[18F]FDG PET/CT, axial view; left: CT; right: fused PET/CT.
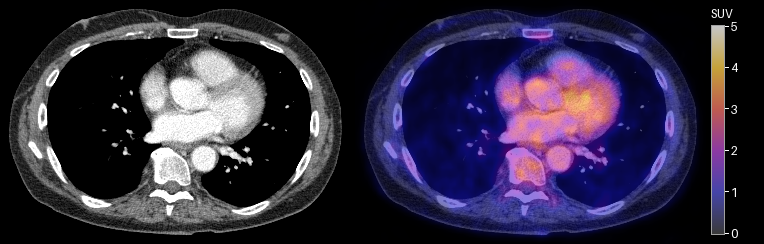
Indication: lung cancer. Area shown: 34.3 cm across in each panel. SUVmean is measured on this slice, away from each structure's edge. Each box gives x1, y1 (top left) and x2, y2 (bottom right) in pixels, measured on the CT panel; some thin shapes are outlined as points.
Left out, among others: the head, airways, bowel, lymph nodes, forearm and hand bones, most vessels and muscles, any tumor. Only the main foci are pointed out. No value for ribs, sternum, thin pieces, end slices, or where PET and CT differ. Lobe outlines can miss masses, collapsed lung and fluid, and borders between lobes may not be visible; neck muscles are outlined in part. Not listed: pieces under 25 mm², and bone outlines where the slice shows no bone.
Chest.
Structures:
Lower lobe of the left lung: x1=202 y1=138 x2=298 y2=206; mean SUV 0.9
Lower lobe of the right lung: x1=48 y1=116 x2=157 y2=198; mean SUV 0.8
Middle lobe of the right lung: x1=47 y1=42 x2=160 y2=125; mean SUV 0.5
Upper lobe of the left lung: outline 213,39 264,47 280,53 295,67 306,89 311,112 306,146 300,158 292,157 271,141 247,137 267,109 267,81 252,61 213,45; mean SUV 0.5
Upper lobe of the right lung: x1=111 y1=38 x2=180 y2=55
Heart muscle: x1=210 y1=75 x2=264 y2=131; mean SUV 2.6
Left atrium: x1=153 y1=106 x2=224 y2=141; mean SUV 2.5
Right atrium: x1=139 y1=64 x2=167 y2=108; mean SUV 2.0
Left ventricle: x1=207 y1=93 x2=246 y2=120
Right ventricle: x1=190 y1=50 x2=241 y2=85; mean SUV 1.9
Aorta: x1=170 y1=76 x2=201 y2=105 and x1=191 y1=146 x2=215 y2=171; mean SUV 2.5
Left paraspinal muscles: x1=175 y1=201 x2=221 y2=220; mean SUV 0.8
Right paraspinal muscles: x1=122 y1=198 x2=164 y2=218; mean SUV 0.8
Right scapula: x1=29 y1=142 x2=41 y2=158
Sternum: x1=167 y1=29 x2=197 y2=37
Vertebrae (parts of two levels): x1=151 y1=149 x2=189 y2=185 and x1=150 y1=190 x2=191 y2=202 and x1=167 y1=206 x2=172 y2=213; mean SUV 2.5
Right ribs: x1=71 y1=44 x2=89 y2=55 and x1=47 y1=70 x2=58 y2=85 and x1=38 y1=104 x2=46 y2=129 and x1=47 y1=147 x2=66 y2=182 and x1=82 y1=196 x2=109 y2=206
Left ribs: x1=261 y1=41 x2=281 y2=52 and x1=301 y1=69 x2=311 y2=89 and x1=310 y1=112 x2=318 y2=135 and x1=292 y1=150 x2=311 y2=182 and x1=233 y1=201 x2=267 y2=214